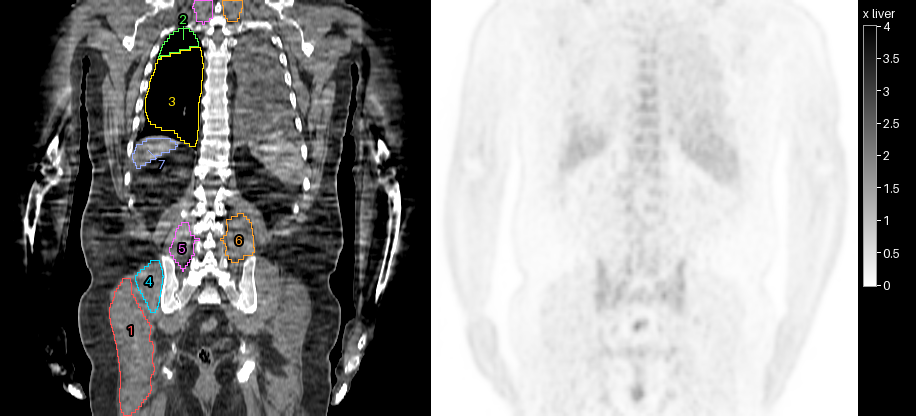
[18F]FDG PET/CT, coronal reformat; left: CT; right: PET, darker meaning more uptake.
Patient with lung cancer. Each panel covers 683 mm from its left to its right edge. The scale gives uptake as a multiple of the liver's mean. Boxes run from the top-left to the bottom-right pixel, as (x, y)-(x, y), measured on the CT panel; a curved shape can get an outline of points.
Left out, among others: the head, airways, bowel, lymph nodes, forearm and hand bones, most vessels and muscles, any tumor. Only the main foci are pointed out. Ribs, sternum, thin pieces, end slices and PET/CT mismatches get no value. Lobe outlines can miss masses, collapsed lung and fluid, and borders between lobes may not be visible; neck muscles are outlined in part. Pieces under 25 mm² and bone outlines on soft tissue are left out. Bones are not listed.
The plane lies in the back part of the trunk.
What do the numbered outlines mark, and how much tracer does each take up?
1: right gluteus maximus, mean uptake 0.3 times the liver's
2: right upper lobe, mean uptake 0.3 times the liver's
3: right lower lobe, mean uptake 0.3 times the liver's
4: right gluteus medius, mean uptake 0.3 times the liver's
5: right deep back muscles, mean uptake 0.3 times the liver's
6: left deep back muscles, mean uptake 0.3 times the liver's
7: liver, mean uptake on this slice 0.9 times the whole liver's mean
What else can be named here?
Spleen: (249, 131)-(301, 187); mean uptake 0.8 times the liver's
Left gluteus maximus: (270, 278)-(309, 412); mean uptake 0.3 times the liver's
Left gluteus medius: (255, 260)-(282, 315); mean uptake 0.2 times the liver's